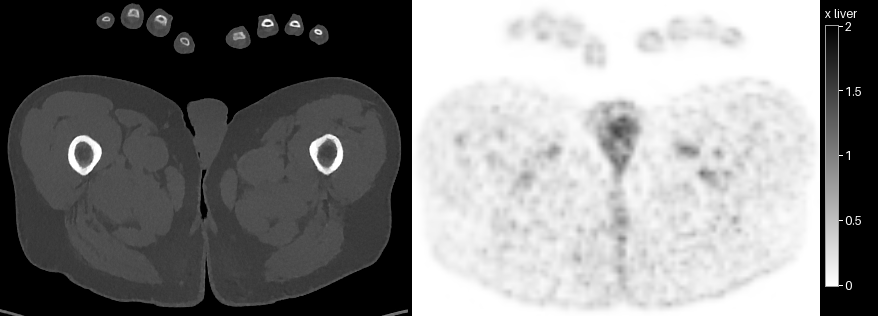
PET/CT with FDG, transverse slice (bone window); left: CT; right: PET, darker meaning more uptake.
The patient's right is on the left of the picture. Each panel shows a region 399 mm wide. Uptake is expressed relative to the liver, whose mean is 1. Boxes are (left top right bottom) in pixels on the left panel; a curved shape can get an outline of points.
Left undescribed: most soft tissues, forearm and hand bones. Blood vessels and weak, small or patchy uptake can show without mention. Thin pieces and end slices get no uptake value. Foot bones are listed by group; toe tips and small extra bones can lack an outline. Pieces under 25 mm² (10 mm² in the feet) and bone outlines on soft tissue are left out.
Thigh level.
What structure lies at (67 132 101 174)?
Right femur, mean uptake 0.3 times the liver's.
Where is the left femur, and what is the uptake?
At (310 132 344 174); mean uptake 0.3 times the liver's.
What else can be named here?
Left gluteus maximus: (274 212 339 275); mean uptake 0.2 times the liver's
Right gluteus maximus: (73 223 149 277); mean uptake 0.2 times the liver's
A focus of increased uptake lies between the thighs, at (190 116 224 172); peak uptake 1.5 times the liver's mean.